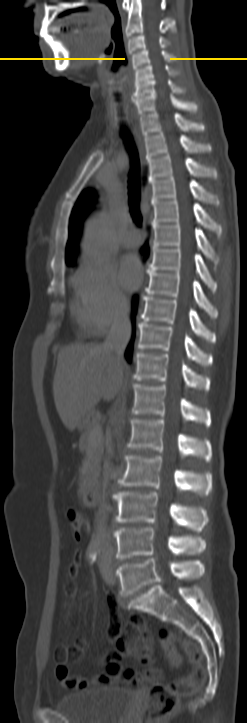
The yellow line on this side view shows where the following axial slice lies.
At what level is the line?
The line crosses the C4 vertebral body.
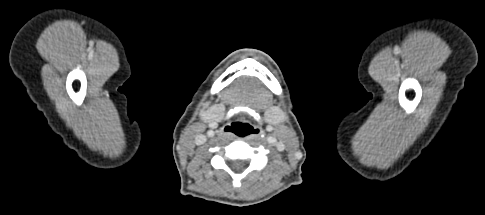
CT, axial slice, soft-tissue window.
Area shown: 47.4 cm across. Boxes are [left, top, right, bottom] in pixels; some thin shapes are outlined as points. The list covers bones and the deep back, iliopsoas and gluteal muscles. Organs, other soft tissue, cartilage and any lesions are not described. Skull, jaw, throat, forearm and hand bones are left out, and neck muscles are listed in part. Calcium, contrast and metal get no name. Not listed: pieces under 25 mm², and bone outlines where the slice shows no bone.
C4 at outline 234,141 242,141 251,148 262,146 268,151 264,155 264,165 248,171 239,180 239,185 234,185 234,178 227,170 212,165 224,163 234,174 242,174 251,165 251,157 229,157 226,154 226,146 and [209, 148, 217, 151]. Part of C5: [211, 155, 224, 163]. Left humerus: [399, 78, 421, 113]. The right humerus is at [66, 67, 86, 105].